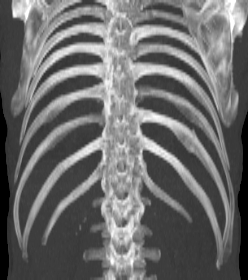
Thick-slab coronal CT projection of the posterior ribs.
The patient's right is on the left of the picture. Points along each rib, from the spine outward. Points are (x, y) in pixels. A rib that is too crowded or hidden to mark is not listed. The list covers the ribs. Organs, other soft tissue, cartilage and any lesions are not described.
Right 4th rib: (100, 1)
Left 4th rib: (158, 2) (177, 4)
Right 5th rib: (96, 10) (75, 13)
Left 5th rib: (153, 14) (173, 18)
Right 6th rib: (91, 28) (70, 31) (48, 45)
Left 6th rib: (149, 30) (170, 32) (190, 43)
Right 7th rib: (90, 48) (69, 50) (48, 63)
Left 7th rib: (148, 46) (169, 50) (190, 60)
Right 8th rib: (90, 68) (69, 72) (48, 84)
Left 8th rib: (148, 68) (169, 71) (190, 84)
Right 9th rib: (90, 92) (69, 98) (49, 112)
Left 9th rib: (148, 91) (169, 97) (191, 111)
Right 10th rib: (91, 117) (70, 125) (50, 140)
Left 10th rib: (149, 115) (171, 123) (192, 141)
Right 11th rib: (92, 146) (72, 160) (51, 179)
Left 11th rib: (150, 145) (172, 160) (193, 184)
Right 12th rib: (93, 177) (72, 195) (52, 221)
Left 12th rib: (151, 184) (172, 202)